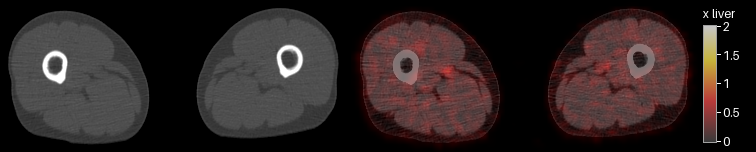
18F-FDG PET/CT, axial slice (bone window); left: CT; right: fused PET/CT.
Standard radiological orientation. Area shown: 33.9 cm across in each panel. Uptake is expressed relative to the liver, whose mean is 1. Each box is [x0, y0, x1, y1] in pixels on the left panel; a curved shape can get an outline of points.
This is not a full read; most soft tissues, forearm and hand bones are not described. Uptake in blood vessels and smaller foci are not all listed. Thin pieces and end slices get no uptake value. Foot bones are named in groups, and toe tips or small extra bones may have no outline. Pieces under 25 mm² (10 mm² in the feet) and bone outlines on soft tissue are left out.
The slice passes through the thighs.
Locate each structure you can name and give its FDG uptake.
Left femur [276, 43, 303, 78]: mean uptake 0.1 times the liver's. The right femur is at [42, 49, 67, 84], mean uptake 0.1 times the liver's.